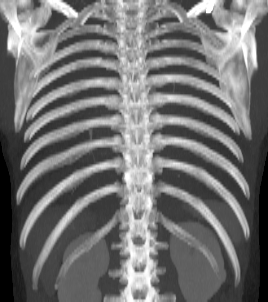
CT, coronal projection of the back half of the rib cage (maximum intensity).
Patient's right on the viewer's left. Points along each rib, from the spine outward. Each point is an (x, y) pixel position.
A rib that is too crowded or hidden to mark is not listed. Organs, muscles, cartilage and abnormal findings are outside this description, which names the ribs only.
Right 1st rib: (101, 5)
Right 2nd rib: (101, 15) (61, 27)
Right 3rd rib: (101, 30) (61, 37)
Right 4th rib: (101, 45) (81, 46) (60, 54)
Right 5th rib: (102, 62) (82, 64) (61, 70)
Right 6th rib: (104, 83) (83, 84) (62, 91)
Right 7th rib: (105, 101) (84, 104) (64, 111)
Right 8th rib: (106, 120) (86, 124) (65, 132)
Right 9th rib: (108, 142) (87, 147) (66, 157)
Right 10th rib: (108, 164) (88, 171) (67, 184)
Right 11th rib: (109, 189) (88, 199) (67, 219)
Right 12th rib: (109, 226) (88, 244) (68, 262)
Left 1st rib: (159, 4) (180, 9)
Left 2nd rib: (160, 14) (200, 23)
Left 3rd rib: (160, 30) (181, 26)
Left 4th rib: (160, 45) (181, 43) (201, 49)
Left 5th rib: (161, 61) (181, 60) (203, 66)
Left 6th rib: (162, 79) (183, 79) (204, 85)
Left 7th rib: (163, 98) (184, 100) (205, 107)
Left 8th rib: (165, 120) (186, 122) (207, 130)
Left 9th rib: (166, 140) (187, 144) (208, 155)
Left 10th rib: (167, 162) (188, 169) (209, 181)
Left 11th rib: (167, 189) (188, 199) (209, 216)
Left 12th rib: (167, 224) (188, 239) (209, 256)